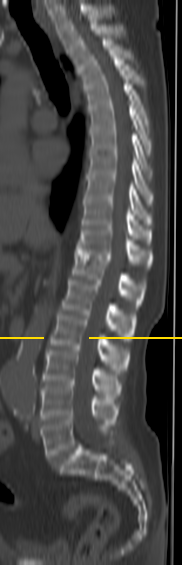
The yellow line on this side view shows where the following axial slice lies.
Level: L2.
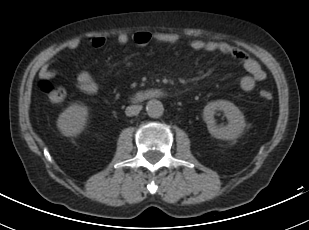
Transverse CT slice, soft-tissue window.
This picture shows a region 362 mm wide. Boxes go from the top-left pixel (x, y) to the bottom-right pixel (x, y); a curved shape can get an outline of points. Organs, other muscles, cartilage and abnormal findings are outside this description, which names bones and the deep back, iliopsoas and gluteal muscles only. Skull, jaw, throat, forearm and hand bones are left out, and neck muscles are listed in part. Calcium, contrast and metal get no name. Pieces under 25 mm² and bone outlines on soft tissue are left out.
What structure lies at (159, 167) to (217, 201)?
Left paraspinal muscles.
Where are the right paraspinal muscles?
At (88, 169) to (147, 202).
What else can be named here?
Left psoas muscle: (175, 130) to (190, 157)
Right rib 11: (44, 149) to (49, 160)
Right psoas muscle: (117, 129) to (131, 157)
Part of L1: (148, 183) to (156, 192)
L2: outline (150, 123) (162, 124) (169, 129) (172, 137) (169, 154) (174, 159) (190, 163) (191, 167) (182, 164) (161, 165) (151, 170) (143, 165) (114, 166) (136, 156) (136, 133) (142, 126)